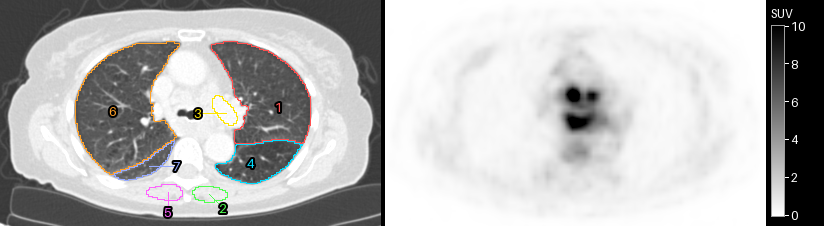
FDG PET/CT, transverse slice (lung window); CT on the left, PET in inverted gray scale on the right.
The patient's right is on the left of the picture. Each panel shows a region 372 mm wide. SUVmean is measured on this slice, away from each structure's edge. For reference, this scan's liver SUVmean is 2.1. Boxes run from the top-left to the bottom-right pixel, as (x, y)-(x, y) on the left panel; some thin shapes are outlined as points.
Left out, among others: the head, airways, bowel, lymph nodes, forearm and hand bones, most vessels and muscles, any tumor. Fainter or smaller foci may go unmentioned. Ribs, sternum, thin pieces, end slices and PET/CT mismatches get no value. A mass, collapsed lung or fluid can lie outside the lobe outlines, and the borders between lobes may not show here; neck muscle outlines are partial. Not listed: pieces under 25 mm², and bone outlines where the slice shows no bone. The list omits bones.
Thoracic level.
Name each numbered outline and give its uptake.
1: left upper lobe, SUVmean 0.4, well below the liver
2: left deep back muscles, SUVmean 0.7
3: pulmonary artery
4: left lower lobe, SUVmean 0.4, well below the liver
5: right deep back muscles, SUVmean 0.8
6: right upper lobe, SUVmean 0.4, well below the liver
7: right lower lobe
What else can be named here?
Aorta: (171, 50)-(205, 85) and (204, 132)-(233, 162); SUVmean 1.6, below the liver
An area of increased uptake lies in the chest, near the midline, next to the aorta and the pulmonary artery, covering (171, 83)-(222, 145); peak above SUV 10, the top of the scale.